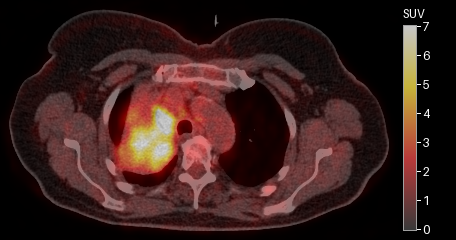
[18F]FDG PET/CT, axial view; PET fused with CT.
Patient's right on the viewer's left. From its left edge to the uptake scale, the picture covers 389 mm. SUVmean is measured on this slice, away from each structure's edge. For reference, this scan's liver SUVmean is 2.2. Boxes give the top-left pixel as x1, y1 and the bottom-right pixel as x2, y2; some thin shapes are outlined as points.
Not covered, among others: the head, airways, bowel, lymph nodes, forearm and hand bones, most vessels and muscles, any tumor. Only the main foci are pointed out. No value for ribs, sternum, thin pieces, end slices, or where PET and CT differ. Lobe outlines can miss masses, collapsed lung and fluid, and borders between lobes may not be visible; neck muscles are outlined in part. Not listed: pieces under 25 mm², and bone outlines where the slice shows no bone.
Chest.
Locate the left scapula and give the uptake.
Outline 321,148 330,148 331,153 319,160 317,172 310,181 311,186 306,184 296,193 293,208 285,212 266,213 266,206 286,199 313,174 315,155; SUVmean about 1.0.
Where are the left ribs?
At x1=235 y1=69 x2=254 y2=90 and x1=285 y1=111 x2=295 y2=137 and x1=278 y1=166 x2=288 y2=180 and x1=261 y1=186 x2=274 y2=196.
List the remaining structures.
Right deep back muscles: x1=165 y1=185 x2=192 y2=205; SUVmean about 0.8
Left upper lobe: x1=219 y1=84 x2=288 y2=182; SUVmean about 0.4, well below the liver
Right scapula: outline 65,139 78,143 81,168 109,196 121,201 123,203 121,208 103,204 102,192 79,170 77,153 65,144
Right lower lobe: x1=127 y1=173 x2=134 y2=180
Right ribs: x1=153 y1=71 x2=160 y2=82 and x1=104 y1=91 x2=117 y2=123 and x1=107 y1=160 x2=115 y2=174 and x1=118 y1=183 x2=134 y2=193
Right upper lobe: x1=110 y1=92 x2=127 y2=139 and outline 173,158 175,158 174,164 161,180 151,184 140,184 130,177 135,174 144,176 158,173
Sternum: x1=174 y1=63 x2=227 y2=85
Left deep back muscles: x1=202 y1=185 x2=229 y2=207; SUVmean about 0.8
Vertebra: x1=179 y1=138 x2=215 y2=207; SUVmean about 1.9
Aorta: x1=195 y1=101 x2=234 y2=151; SUVmean about 1.6, below the liver
Left lower lobe: x1=225 y1=169 x2=258 y2=184
An area of increased uptake lies in the chest, right of the midline, next to the right upper lobe, covering x1=117 y1=104 x2=185 y2=171; peak over SUV 7, where the scale ends.